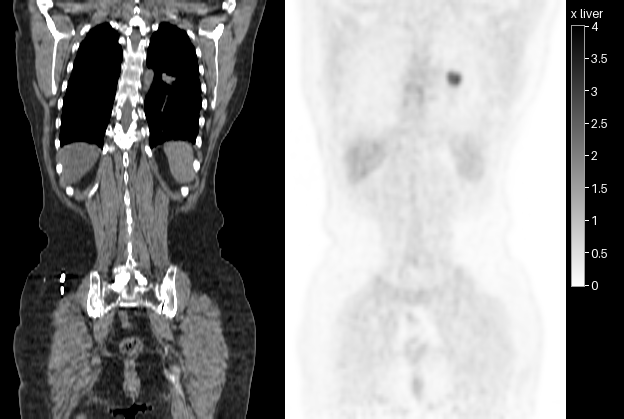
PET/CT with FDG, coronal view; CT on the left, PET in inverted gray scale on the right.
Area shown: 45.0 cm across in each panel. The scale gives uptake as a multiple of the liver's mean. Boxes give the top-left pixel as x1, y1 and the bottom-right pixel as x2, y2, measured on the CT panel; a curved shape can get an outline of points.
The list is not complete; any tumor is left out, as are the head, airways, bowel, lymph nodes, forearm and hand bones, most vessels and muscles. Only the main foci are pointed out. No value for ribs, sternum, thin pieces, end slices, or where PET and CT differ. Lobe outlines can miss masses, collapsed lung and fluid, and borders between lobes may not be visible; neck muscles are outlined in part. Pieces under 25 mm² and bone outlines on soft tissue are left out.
The plane lies in the back part of the trunk.
[{"structure": "liver", "location": "x1=61 y1=141 x2=99 y2=183", "uptake": "mean uptake on this slice 1.0 times the whole liver's mean"}, {"structure": "left lower lobe", "location": "x1=145 y1=72 x2=201 y2=146 and x1=147 y1=59 x2=154 y2=65 and x1=156 y1=66 x2=161 y2=71", "uptake": "mean uptake 0.3 times the liver's"}, {"structure": "right lower lobe", "location": "x1=59 y1=69 x2=119 y2=143", "uptake": "mean uptake 0.3 times the liver's"}, {"structure": "left upper lobe", "location": "x1=147 y1=22 x2=198 y2=74", "uptake": "mean uptake 0.3 times the liver's"}, {"structure": "right upper lobe", "location": "x1=73 y1=22 x2=122 y2=71", "uptake": "mean uptake 0.3 times the liver's"}, {"structure": "spleen", "location": "x1=164 y1=141 x2=194 y2=183", "uptake": "mean uptake 0.8 times the liver's"}, {"structure": "aorta", "location": "x1=143 y1=69 x2=154 y2=93"}, {"structure": "left deep back muscles", "location": "x1=129 y1=150 x2=168 y2=271 and x1=140 y1=0 x2=157 y2=21", "uptake": "mean uptake 0.4 times the liver's"}, {"structure": "right deep back muscles", "location": "x1=90 y1=153 x2=125 y2=277 and x1=116 y1=0 x2=132 y2=24", "uptake": "mean uptake 0.5 times the liver's"}, {"structure": "left gluteus maximus", "location": "x1=179 y1=294 x2=225 y2=418", "uptake": "mean uptake 0.4 times the liver's"}, {"structure": "right gluteus maximus", "location": "x1=49 y1=294 x2=95 y2=415", "uptake": "mean uptake 0.4 times the liver's"}, {"structure": "left gluteus medius", "location": "x1=176 y1=272 x2=192 y2=309", "uptake": "mean uptake 0.5 times the liver's"}, {"structure": "right gluteus medius", "location": "x1=77 y1=275 x2=89 y2=302"}, {"structure": "left ilium", "location": "x1=161 y1=266 x2=176 y2=318", "uptake": "mean uptake 0.6 times the liver's"}, {"structure": "left ischium", "location": "x1=171 y1=375 x2=174 y2=380"}, {"structure": "right ilium", "location": "x1=87 y1=272 x2=100 y2=318", "uptake": "mean uptake 0.6 times the liver's"}, {"structure": "sacrum", "location": "x1=99 y1=269 x2=163 y2=315 and x1=134 y1=269 x2=146 y2=284", "uptake": "mean uptake 0.6 times the liver's"}, {"structure": "left scapula", "location": "outline 221,22 221,24 222,25 222,30 221,31 221,37 219,37 217,41 217,55 216,56 216,62 217,63 217,83 216,84 216,87 215,88 215,102 214,103 214,105 212,105 212,103 214,99 214,91 216,87 216,63 215,62 215,59 216,58 216,47 215,46 214,41 213,40 211,40 211,38 210,37 203,37 203,34 202,33 200,33 200,31 213,31 214,30 214,28 216,28 217,27 217,25 220,25 221,24 and x1=223 y1=0 x2=234 y2=12", "uptake": "mean uptake 0.5 times the liver's"}, {"structure": "right scapula", "location": "outline 38,0 50,0 51,5 47,9 47,15 53,22 56,31 61,31 62,34 70,34 73,31 73,37 63,37 55,47 53,69 55,93 52,90 54,38 49,30 45,16 40,12", "uptake": "mean uptake 0.5 times the liver's"}, {"structure": "vertebrae (parts of 17 levels)", "location": "x1=135 y1=0 x2=138 y2=2 and x1=134 y1=6 x2=138 y2=12 and x1=130 y1=16 x2=144 y2=24 and x1=119 y1=25 x2=131 y2=33 and x1=140 y1=25 x2=149 y2=33 and x1=127 y1=38 x2=133 y2=55 and x1=135 y1=41 x2=144 y2=55 and x1=123 y1=53 x2=142 y2=68 and x1=121 y1=69 x2=140 y2=80 and x1=118 y1=81 x2=137 y2=96 and x1=117 y1=97 x2=126 y2=105 and x1=131 y1=97 x2=135 y2=105 and x1=117 y1=109 x2=120 y2=118 and x1=132 y1=109 x2=137 y2=127 and x1=110 y1=122 x2=144 y2=149 and x1=109 y1=147 x2=113 y2=152 and x1=123 y1=153 x2=127 y2=165 and x1=124 y1=172 x2=127 y2=183 and x1=124 y1=191 x2=129 y2=202 and x1=127 y1=209 x2=131 y2=221 and x1=128 y1=244 x2=131 y2=252 and x1=116 y1=256 x2=135 y2=271", "uptake": "mean uptake 0.9 times the liver's"}, {"structure": "right ribs", "location": "x1=111 y1=22 x2=118 y2=27 and x1=81 y1=25 x2=89 y2=33 and x1=119 y1=38 x2=124 y2=43 and x1=72 y1=44 x2=78 y2=52 and x1=124 y1=50 x2=125 y2=58 and x1=67 y1=63 x2=71 y2=71 and x1=62 y1=81 x2=66 y2=90 and x1=58 y1=100 x2=61 y2=108 and x1=112 y1=106 x2=116 y2=115 and x1=56 y1=119 x2=59 y2=127 and x1=106 y1=125 x2=111 y2=133 and x1=55 y1=141 x2=58 y2=149 and x1=103 y1=147 x2=107 y2=152 and x1=56 y1=163 x2=61 y2=174 and x1=96 y1=181 x2=97 y2=187 and x1=67 y1=188 x2=72 y2=196 and x1=92 y1=188 x2=94 y2=193"}, {"structure": "left ribs", "location": "x1=152 y1=25 x2=157 y2=30 and x1=188 y1=31 x2=193 y2=40 and x1=145 y1=38 x2=149 y2=46 and x1=196 y1=47 x2=200 y2=55 and x1=200 y1=66 x2=202 y2=74 and x1=202 y1=84 x2=205 y2=93 and x1=135 y1=94 x2=142 y2=102 and x1=202 y1=100 x2=206 y2=108 and x1=137 y1=109 x2=144 y2=118 and x1=200 y1=119 x2=204 y2=127 and x1=142 y1=125 x2=148 y2=133 and x1=196 y1=138 x2=200 y2=146 and x1=145 y1=147 x2=150 y2=155 and x1=194 y1=159 x2=199 y2=171 and x1=182 y1=188 x2=188 y2=196"}]
Focal uptake in the left lung field, in or next to the left lower lobe, at x1=162 y1=72 x2=175 y2=83: peak uptake 2.6 times the liver's mean.